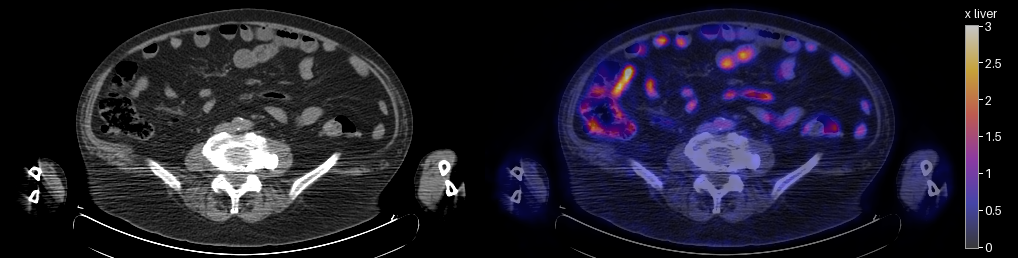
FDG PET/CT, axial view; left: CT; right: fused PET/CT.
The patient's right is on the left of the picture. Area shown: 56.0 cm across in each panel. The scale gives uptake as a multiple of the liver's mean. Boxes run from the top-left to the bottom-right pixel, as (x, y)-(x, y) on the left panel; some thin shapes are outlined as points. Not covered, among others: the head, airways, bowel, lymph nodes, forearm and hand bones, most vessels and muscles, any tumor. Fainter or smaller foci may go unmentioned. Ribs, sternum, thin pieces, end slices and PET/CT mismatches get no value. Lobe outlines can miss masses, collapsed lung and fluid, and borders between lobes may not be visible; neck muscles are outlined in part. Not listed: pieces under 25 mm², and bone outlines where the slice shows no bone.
Level of the iliac crests.
On this slice:
- Left common iliac artery: (242, 121)-(252, 128)
- Right common iliac artery: (233, 119)-(241, 127)
- Left deep back muscles: (242, 189)-(288, 221); mean uptake 0.3 times the liver's
- Right deep back muscles: (182, 186)-(228, 219); mean uptake 0.3 times the liver's
- Left psoas: (271, 141)-(290, 172); mean uptake 0.3 times the liver's
- Right psoas: (186, 146)-(205, 171); mean uptake 0.3 times the liver's
- Left ilium: outline (334, 155) (335, 162) (324, 173) (294, 197) (290, 194) (298, 179)
- Right ilium: (152, 163)-(178, 188)
- Vertebrae (parts of two levels): (209, 143)-(267, 170) and (212, 175)-(223, 189) and (248, 175)-(260, 190) and outline (222, 181) (228, 183) (233, 190) (238, 190) (251, 181) (257, 190) (247, 190) (240, 195) (237, 200) (237, 211) (233, 213) (231, 212) (232, 200) (227, 191) (223, 188) (215, 190)
Further areas of uptake in the abdomen or pelvis: (132, 67)-(150, 92), (257, 52)-(263, 57) and (242, 61)-(247, 65); brightest of these: peak above 3 times the liver's mean, the top of the scale.